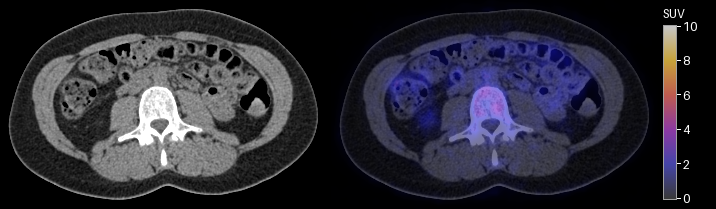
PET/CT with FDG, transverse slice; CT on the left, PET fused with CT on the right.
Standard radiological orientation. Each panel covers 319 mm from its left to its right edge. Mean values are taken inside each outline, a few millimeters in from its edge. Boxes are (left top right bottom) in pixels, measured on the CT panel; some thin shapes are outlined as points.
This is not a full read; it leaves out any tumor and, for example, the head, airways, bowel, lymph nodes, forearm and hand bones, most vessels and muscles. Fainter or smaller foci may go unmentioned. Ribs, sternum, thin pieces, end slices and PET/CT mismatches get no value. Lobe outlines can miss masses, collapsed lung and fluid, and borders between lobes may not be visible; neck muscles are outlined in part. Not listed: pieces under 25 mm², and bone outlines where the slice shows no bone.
The slice passes through the abdomen.
Anatomy and uptake:
- Aorta: (152 68 167 84)
- Inferior vena cava: (135 82 147 90)
- Left deep back muscles: (171 134 233 174); SUVmean about 0.4
- Right deep back muscles: (95 142 159 179); SUVmean about 0.5
- Left psoas: (178 89 211 124); SUVmean about 0.7
- Right psoas: (111 97 136 130); SUVmean about 0.7
- Vertebrae (parts of two levels): outline 154,86 167,88 173,95 180,121 199,130 186,131 182,139 171,130 162,141 153,133 147,135 144,144 134,136 118,141 121,135 128,134 140,124 141,97 and (161 152 165 164); SUVmean about 2.5